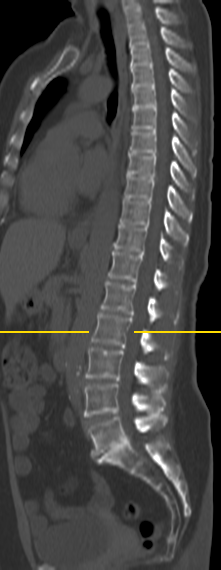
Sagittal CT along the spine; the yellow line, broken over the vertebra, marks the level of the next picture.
The line runs through the body of L2.
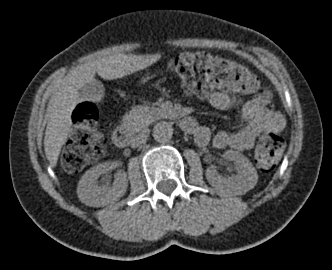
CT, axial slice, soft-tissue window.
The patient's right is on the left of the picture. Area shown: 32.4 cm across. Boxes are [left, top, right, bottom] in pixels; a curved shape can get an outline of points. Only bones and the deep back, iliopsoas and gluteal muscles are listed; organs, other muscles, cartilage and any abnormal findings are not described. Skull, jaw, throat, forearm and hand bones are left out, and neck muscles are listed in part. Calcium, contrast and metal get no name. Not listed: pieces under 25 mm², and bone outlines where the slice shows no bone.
On this slice:
L2 vertebra: outline 161,146 174,147 180,153 183,178 188,186 207,191 195,189 187,197 179,192 172,198 171,208 161,197 155,199 154,206 147,198 128,205 148,189 142,158 148,150
Left 11th rib: [281, 158, 286, 172]
Left deep back muscles: [176, 193, 240, 232]
Right deep back muscles: [102, 204, 167, 239]
Left psoas: [184, 150, 201, 182]
Right psoas: [127, 158, 143, 191]